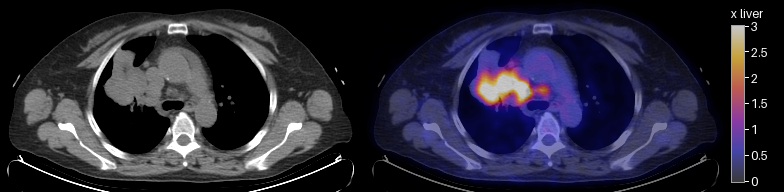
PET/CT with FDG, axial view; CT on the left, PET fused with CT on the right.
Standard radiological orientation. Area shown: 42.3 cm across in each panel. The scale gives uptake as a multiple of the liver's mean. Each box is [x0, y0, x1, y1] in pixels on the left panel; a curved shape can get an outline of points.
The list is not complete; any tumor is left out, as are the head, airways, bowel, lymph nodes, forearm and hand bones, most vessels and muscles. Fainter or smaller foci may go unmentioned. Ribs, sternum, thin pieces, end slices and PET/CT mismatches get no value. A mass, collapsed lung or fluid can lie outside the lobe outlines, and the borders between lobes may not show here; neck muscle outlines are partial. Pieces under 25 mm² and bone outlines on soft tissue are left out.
Thoracic level.
On this slice:
- Left lower lobe: [203, 121, 259, 149]; mean uptake 0.2 times the liver's
- Right lower lobe: [139, 131, 165, 152]
- Left upper lobe: [188, 35, 269, 126]; mean uptake 0.2 times the liver's
- Right upper lobe: outline 110,61 111,73 102,86 111,103 124,109 119,111 115,106 110,107 118,116 124,115 127,118 125,125 129,127 138,123 134,137 137,137 140,146 155,140 138,152 124,151 112,143 94,115 98,81 and [124, 38, 154, 66] and [141, 118, 168, 139] and [140, 134, 156, 141]; mean uptake 0.3 times the liver's
- Aorta: [160, 52, 188, 80] and [194, 99, 216, 126]; mean uptake 0.7 times the liver's
- Pulmonary artery: [191, 71, 204, 92]
- Left deep back muscles: [188, 150, 212, 165]; mean uptake 0.3 times the liver's
- Right deep back muscles: [154, 150, 180, 166]; mean uptake 0.4 times the liver's
- Left scapula: outline 292,122 298,122 301,126 292,130 283,143 268,155 266,168 247,164 250,159 280,143 288,125
- Right scapula: outline 66,122 72,124 78,138 84,145 112,161 114,166 102,168 99,160 78,141 72,132 59,127 59,123
- Sternum: [168, 24, 187, 33]
- Vertebra: [164, 114, 200, 156]
- Right ribs: [93, 48, 115, 88] and [89, 115, 100, 136] and [105, 144, 125, 158]
- Left ribs: [245, 49, 265, 77] and [270, 93, 275, 112] and [245, 131, 265, 151]
Increased uptake in the chest, right of the midline covers [111, 68, 183, 104] (peak above 3 times the liver's mean, the top of the scale).